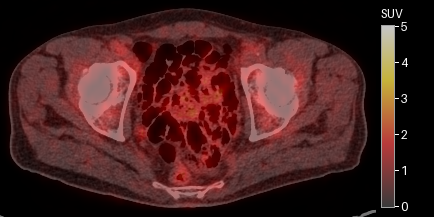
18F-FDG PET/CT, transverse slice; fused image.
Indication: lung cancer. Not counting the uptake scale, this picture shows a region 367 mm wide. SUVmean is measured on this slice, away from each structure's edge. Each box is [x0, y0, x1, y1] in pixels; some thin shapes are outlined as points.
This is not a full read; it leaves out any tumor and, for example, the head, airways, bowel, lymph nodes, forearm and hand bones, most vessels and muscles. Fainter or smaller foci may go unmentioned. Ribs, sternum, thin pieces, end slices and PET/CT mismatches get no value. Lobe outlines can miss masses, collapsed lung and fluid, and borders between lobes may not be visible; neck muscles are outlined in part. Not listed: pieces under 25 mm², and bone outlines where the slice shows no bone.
Pelvic level.
Outlined structures:
- Left external iliac or femoral artery: [255, 44, 264, 55]
- Right external iliac or femoral artery: [110, 41, 120, 51]
- Left external iliac or femoral vein: [241, 49, 255, 65]
- Right external iliac or femoral vein: [119, 47, 131, 60]
- Left gluteus maximus: outline 338,139 344,139 346,148 340,159 334,162 290,169 244,188 230,186 236,176 278,153 320,146; SUVmean about 0.5
- Right gluteus maximus: outline 35,136 90,147 140,176 155,192 145,194 45,162 33,148; SUVmean about 0.6
- Left gluteus medius: [304, 84, 351, 143]; SUVmean about 0.7
- Right gluteus medius: [18, 78, 57, 134]; SUVmean about 0.7
- Left gluteus minimus: outline 321,73 328,73 331,78 328,102 303,129 285,135 293,119 312,100; SUVmean about 0.8
- Right gluteus minimus: outline 51,76 55,78 61,97 77,109 86,125 73,125 48,105 45,92; SUVmean about 0.8
- Left iliopsoas: [264, 41, 315, 66]; SUVmean about 0.8
- Right iliopsoas: [61, 38, 115, 60]; SUVmean about 0.7
- Left ilium and acetabulum: [241, 64, 297, 140]; SUVmean about 1.1
- Right ilium and acetabulum: [79, 61, 135, 140]; SUVmean about 1.0
- Sacrum: [154, 182, 222, 196]
- Left femur: [267, 79, 293, 104]
- Right femur: [76, 73, 109, 102]; SUVmean about 0.5